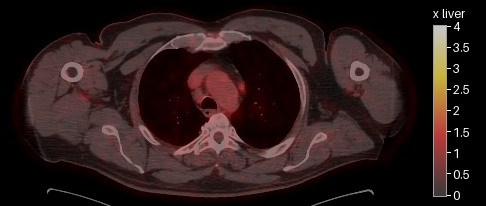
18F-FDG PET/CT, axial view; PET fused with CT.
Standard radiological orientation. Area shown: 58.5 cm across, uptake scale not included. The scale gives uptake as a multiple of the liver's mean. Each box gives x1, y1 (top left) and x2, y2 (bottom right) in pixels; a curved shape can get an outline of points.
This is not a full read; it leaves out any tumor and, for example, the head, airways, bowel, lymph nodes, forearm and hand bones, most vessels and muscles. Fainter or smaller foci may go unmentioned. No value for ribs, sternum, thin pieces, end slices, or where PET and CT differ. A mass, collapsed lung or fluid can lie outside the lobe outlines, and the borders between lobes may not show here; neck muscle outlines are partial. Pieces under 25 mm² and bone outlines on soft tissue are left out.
Thoracic level.
Left lower lobe x1=231 y1=121 x2=286 y2=147: mean uptake 0.2 times the liver's. Left upper lobe, x1=229 y1=42 x2=298 y2=131, mean uptake 0.2 times the liver's. Right upper lobe, x1=139 y1=50 x2=206 y2=145, mean uptake 0.2 times the liver's. The aorta is at x1=207 y1=72 x2=236 y2=109, mean uptake 0.8 times the liver's. Left deep back muscles x1=220 y1=150 x2=245 y2=168: mean uptake 0.3 times the liver's. The right deep back muscles are at x1=186 y1=149 x2=214 y2=167, mean uptake 0.4 times the liver's. Left humerus, x1=350 y1=61 x2=369 y2=80, mean uptake 0.3 times the liver's. Right humerus, x1=61 y1=62 x2=83 y2=81, mean uptake 0.3 times the liver's. Left scapula at outline 320,132 324,133 326,137 311,145 307,158 300,164 290,169 286,170 284,169 287,166 297,165 305,158 308,148 313,138. Right scapula, outline 104,125 111,125 116,129 122,152 138,165 143,172 138,171 122,155 117,138 102,131, mean uptake 0.3 times the liver's. The sternum is at x1=198 y1=31 x2=226 y2=49. Vertebrae (parts of two levels) x1=206 y1=113 x2=228 y2=128 and x1=195 y1=129 x2=239 y2=153: mean uptake 0.6 times the liver's. Right ribs at x1=149 y1=37 x2=179 y2=60 and x1=139 y1=126 x2=159 y2=144 and outline 204,126 207,128 207,134 194,149 180,154 174,153 195,140 202,133. The left ribs are at x1=243 y1=34 x2=251 y2=39 and outline 286,59 295,67 302,78 305,93 303,111 298,84 and x1=230 y1=127 x2=241 y2=141 and outline 293,138 291,143 282,152 272,156 261,155 265,151.